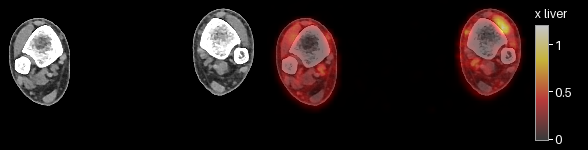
18F-FDG PET/CT, axial view; CT on the left, PET fused with CT on the right.
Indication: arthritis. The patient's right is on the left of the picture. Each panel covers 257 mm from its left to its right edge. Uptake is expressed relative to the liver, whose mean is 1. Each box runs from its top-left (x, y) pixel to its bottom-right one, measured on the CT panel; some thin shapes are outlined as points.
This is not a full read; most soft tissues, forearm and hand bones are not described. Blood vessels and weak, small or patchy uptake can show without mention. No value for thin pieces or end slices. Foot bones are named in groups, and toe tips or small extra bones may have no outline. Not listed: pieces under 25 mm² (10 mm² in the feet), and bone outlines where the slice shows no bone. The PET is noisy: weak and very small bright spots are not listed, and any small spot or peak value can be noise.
Lower legs.
The left fibula is at (234, 47) to (248, 64). The right fibula is at (14, 56) to (30, 73), mean uptake 0.2 times the liver's. The left tibia is at (200, 18) to (241, 61), mean uptake 0.1 times the liver's. The right tibia is at (22, 25) to (62, 69), mean uptake 0.1 times the liver's.